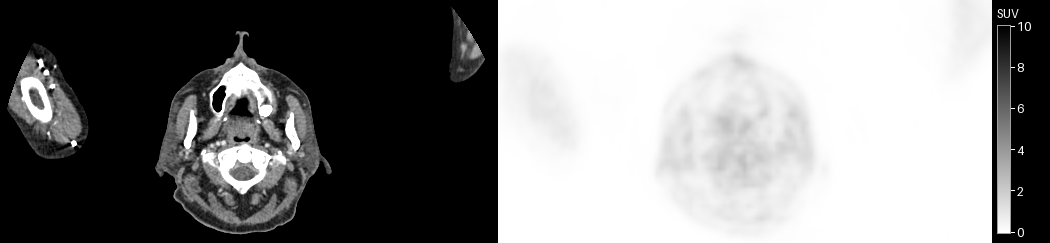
18F-FDG PET/CT, axial slice; left: CT; right: PET, darker meaning more uptake.
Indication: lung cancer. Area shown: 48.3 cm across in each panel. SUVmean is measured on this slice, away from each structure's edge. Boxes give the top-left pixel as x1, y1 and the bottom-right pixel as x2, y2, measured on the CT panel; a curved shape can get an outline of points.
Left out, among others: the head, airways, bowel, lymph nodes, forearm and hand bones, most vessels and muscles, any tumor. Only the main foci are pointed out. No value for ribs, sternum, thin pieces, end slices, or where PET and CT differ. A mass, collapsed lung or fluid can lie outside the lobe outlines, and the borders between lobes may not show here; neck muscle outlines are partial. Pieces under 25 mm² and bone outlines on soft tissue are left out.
Level of the upper cervical spine.
Outlined structures:
Right humerus: x1=20 y1=75 x2=51 y2=121; SUVmean about 0.8
Cervical vertebrae (parts of two levels): outline 231,148 236,148 235,161 227,169 227,174 237,182 247,182 262,173 254,165 253,149 266,152 270,157 281,155 286,162 279,164 270,157 259,181 240,193 223,176 217,157 220,152 and x1=237 y1=149 x2=250 y2=162 and x1=203 y1=152 x2=215 y2=164; SUVmean about 2.0